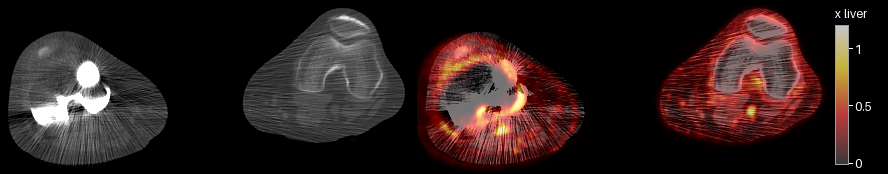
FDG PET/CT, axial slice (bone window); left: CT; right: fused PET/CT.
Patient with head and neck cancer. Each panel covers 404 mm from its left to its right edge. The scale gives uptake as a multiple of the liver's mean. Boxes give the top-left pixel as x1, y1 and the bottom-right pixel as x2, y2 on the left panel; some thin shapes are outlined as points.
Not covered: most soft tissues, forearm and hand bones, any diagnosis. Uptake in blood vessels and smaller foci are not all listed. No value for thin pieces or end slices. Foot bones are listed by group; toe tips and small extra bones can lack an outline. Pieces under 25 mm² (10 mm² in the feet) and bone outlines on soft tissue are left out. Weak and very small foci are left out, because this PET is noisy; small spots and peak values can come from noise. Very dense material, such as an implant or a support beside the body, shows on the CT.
At or near the knees.
Anatomy and uptake:
Left femur: x1=296 y1=36 x2=382 y2=99; mean uptake 0.1 times the liver's
Right femur: x1=68 y1=57 x2=102 y2=94 and x1=32 y1=81 x2=53 y2=103 and x1=36 y1=46 x2=52 y2=58; mean uptake 0.3 times the liver's
Left patella: x1=330 y1=15 x2=369 y2=38; mean uptake 0.1 times the liver's
Right tibia: x1=30 y1=85 x2=110 y2=133; mean uptake 0.2 times the liver's